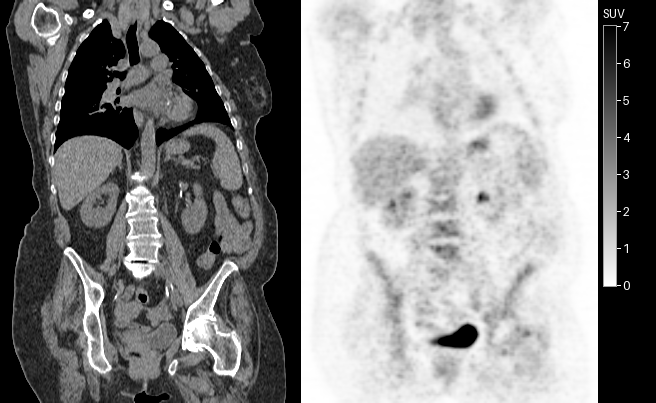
[18F]FDG PET/CT, coronal reformat; CT on the left, PET in inverted gray scale on the right.
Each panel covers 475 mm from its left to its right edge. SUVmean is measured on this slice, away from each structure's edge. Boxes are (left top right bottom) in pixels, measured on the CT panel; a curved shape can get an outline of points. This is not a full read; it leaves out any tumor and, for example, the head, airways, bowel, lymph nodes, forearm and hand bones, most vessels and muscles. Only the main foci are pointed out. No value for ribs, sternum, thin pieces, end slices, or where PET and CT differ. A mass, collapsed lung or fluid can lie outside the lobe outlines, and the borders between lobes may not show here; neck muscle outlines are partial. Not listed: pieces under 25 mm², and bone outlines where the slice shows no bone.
The plane lies in the middle of the trunk.
| Structure | Location | Uptake |
|---|---|---|
| left adrenal gland | (164 154 177 164) | - |
| right adrenal gland | (112 154 122 173) | - |
| urinary bladder | (159 322 175 342) | peak above SUV 7, the top of the scale |
| left kidney | (181 184 205 233) | SUVmean 1.5, below the liver |
| right kidney | (80 182 118 228) | SUVmean 2.1, similar to the liver |
| liver | (53 137 121 209) | SUVmean 2.0 |
| left lower lobe | outline 209,109 225,111 231,128 217,121 202,121 196,125 188,126 168,140 157,143 156,133 159,129 172,131 177,127 193,122 200,111 208,111 | SUVmean 0.4, well below the liver |
| right lower lobe | (54 86 137 149) | SUVmean 0.5, well below the liver |
| left upper lobe | outline 159,21 170,24 172,29 184,39 187,46 196,54 205,67 214,86 215,93 222,101 224,110 219,108 199,110 196,99 185,93 183,88 173,81 173,67 171,66 173,62 166,53 160,50 159,43 149,35 150,30 | SUVmean 0.5, well below the liver |
| right upper lobe | (65 21 123 93) | SUVmean 0.4, well below the liver |
| pancreas | (182 159 198 168) | - |
| spleen | outline 197,126 215,127 222,131 233,144 241,172 242,181 240,186 237,188 225,188 220,185 220,178 212,160 216,151 216,142 212,138 205,134 183,136 185,131 | SUVmean 1.7, similar to the liver |
| stomach | (165 139 189 153) | SUVmean 3.2, above the liver |
| left thyroid lobe | (140 0 148 20) | - |
| right thyroid lobe | (120 6 125 18) | - |
| myocardium | (167 94 192 123) | SUVmean 3.1, above the liver |
| left atrium | (131 84 169 113) | SUVmean 1.5, below the liver |
| aorta | (141 120 155 179) and (141 41 158 55) | SUVmean 1.5, below the liver |
| left iliac artery | (166 268 175 291) | - |
| left iliac vein | (154 262 165 275) | SUVmean 1.2, below the liver |
| left external iliac vein | (173 292 182 306) | SUVmean 1.8, similar to the liver |
| portal and splenic vein | (181 159 187 162) | - |
| pulmonary artery | (115 69 144 87) and (150 56 165 72) | SUVmean 1.1, below the liver |
| right gluteus maximus | outline 44,300 50,302 48,323 54,334 55,342 60,349 64,349 74,356 76,372 79,373 83,382 81,391 74,400 66,400 63,396 59,367 48,348 44,331 45,317 42,310 | SUVmean 0.7 |
| left gluteus medius | (231 276 250 323) | SUVmean 0.7 |
| right gluteus medius | (51 257 75 325) | SUVmean 0.8 |
| left gluteus minimus | (218 283 230 325) | SUVmean 0.8 |
| right gluteus minimus | (75 287 83 323) | - |
| left iliopsoas | outline 162,219 165,219 168,223 181,246 184,260 195,286 199,287 215,274 205,291 191,303 185,303 176,285 171,280 167,267 | SUVmean 1.1 |
| right psoas | (106 202 126 271) | SUVmean 1.3 |
| right iliopsoas | (84 264 103 282) | SUVmean 1.2 |
| left ilium and acetabulum | outline 225,261 234,262 236,271 231,271 224,277 217,291 212,306 215,320 202,321 199,325 196,325 189,334 191,342 197,347 196,350 188,350 187,348 183,350 182,336 188,307 206,291 | SUVmean 2.2 |
| left inferior pubic (ischiopubic) ramus and ischium | (168 360 176 374) | - |
| right hip bone | outline 65,247 73,249 78,255 86,275 97,283 102,291 102,299 97,307 97,316 101,330 102,350 111,366 107,372 98,372 88,361 87,337 82,327 85,310 84,285 75,266 63,254 | SUVmean 2.2 |
| sacrum | (127 262 152 276) | SUVmean 2.0 |
| left clavicle | (163 0 172 10) | - |
| right clavicle | (84 9 92 18) | - |
| left femur | (189 319 240 376) | SUVmean 1.5 |
| left humerus | (211 0 223 5) | - |
| right humerus | (31 2 59 36) | SUVmean 1.4 |
| right scapula | (46 34 58 44) and (65 15 71 23) | - |
| vertebrae (parts of four levels) | (132 174 142 179) and (132 187 147 192) and (126 193 155 215) and (127 217 159 237) and (126 242 159 261) | SUVmean 3.1 |
| right ribs | (93 19 100 27) and (80 36 87 42) and (70 52 75 61) and (62 71 67 80) and (59 88 64 96) and (55 101 60 110) and (53 116 58 125) and (51 133 54 143) and (49 156 52 166) and (51 186 54 192) | - |
| left ribs | (163 19 172 25) and (179 32 186 38) and (193 47 200 55) and (206 66 211 76) and (215 86 219 95) and (224 103 229 111) and (231 118 236 126) and (237 141 241 149) and (243 163 247 171) and (249 187 250 192) | - |
On PET there is increased uptake at (130 324 176 348), in or next to the urinary bladder (peak above SUV 7, the top of the scale). On PET there is increased uptake at (177 193 186 201), in or next to the left kidney (peak SUV 6.7 in this picture). On PET there is increased uptake at (89 201 93 205) and (104 195 108 196), in or next to the right kidney (brightest of these: peak SUV 4.8 in this picture).